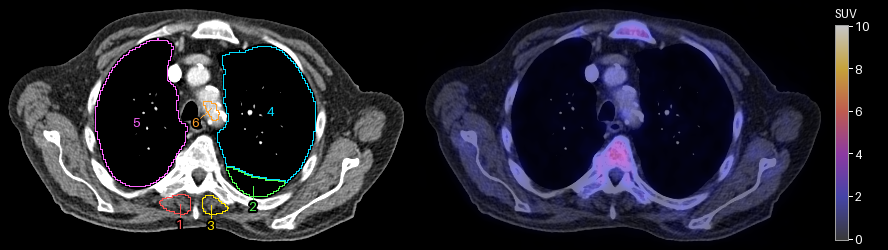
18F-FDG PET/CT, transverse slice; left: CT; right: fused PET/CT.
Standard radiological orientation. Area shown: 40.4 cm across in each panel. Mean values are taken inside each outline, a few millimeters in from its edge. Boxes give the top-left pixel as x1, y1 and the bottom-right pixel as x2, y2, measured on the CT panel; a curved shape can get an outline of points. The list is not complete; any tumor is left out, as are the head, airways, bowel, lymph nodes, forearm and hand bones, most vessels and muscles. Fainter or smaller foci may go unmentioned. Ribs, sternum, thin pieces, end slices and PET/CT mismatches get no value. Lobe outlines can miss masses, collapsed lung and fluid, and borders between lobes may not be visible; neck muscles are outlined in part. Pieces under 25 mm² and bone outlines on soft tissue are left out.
Thoracic level.
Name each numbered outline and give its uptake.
1: right deep back muscles, SUVmean 0.7
2: left lower lobe, SUVmean 0.3
3: left deep back muscles, SUVmean 0.6
4: left upper lobe, SUVmean 0.3
5: right upper lobe, SUVmean 0.3
6: aorta
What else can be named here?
Left scapula: outline 345,158 356,158 358,163 345,171 336,190 303,209 295,217 292,227 272,225 275,219 295,212 333,189 339,182; SUVmean 1.2
Right scapula: outline 53,130 59,134 61,160 65,168 86,182 109,203 112,206 111,211 98,209 97,197 90,187 64,170 59,161 59,147 44,135 45,131
Sternum: x1=192 y1=22 x2=237 y2=43
Vertebrae (parts of two levels): x1=183 y1=135 x2=218 y2=170 and outline 186,166 191,167 190,176 196,187 211,174 231,202 223,202 210,190 191,193 180,190 171,196 162,196 166,187 185,176 and x1=194 y1=204 x2=198 y2=217; SUVmean 3.3
Right ribs: x1=137 y1=30 x2=161 y2=43 and x1=88 y1=83 x2=99 y2=113 and x1=86 y1=129 x2=94 y2=151 and outline 177,160 180,176 175,181 160,192 140,191 131,197 108,188 92,165 94,161 107,172 115,189 133,194 161,180 175,167
Left ribs: x1=268 y1=40 x2=302 y2=69 and x1=316 y1=112 x2=324 y2=139 and x1=300 y1=155 x2=315 y2=180 and outline 217,170 227,183 248,197 265,200 285,194 288,196 270,208 246,205 233,200 218,181